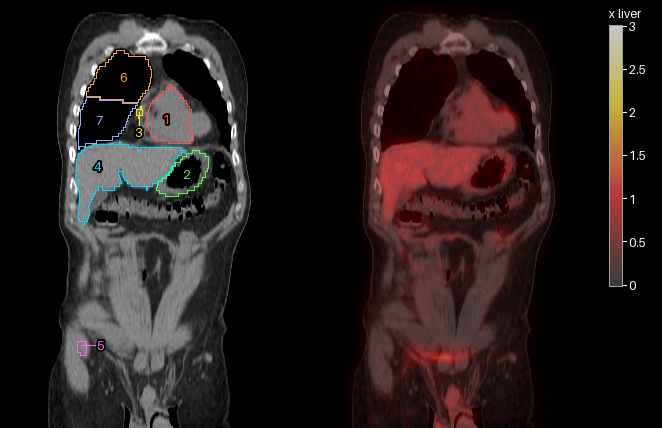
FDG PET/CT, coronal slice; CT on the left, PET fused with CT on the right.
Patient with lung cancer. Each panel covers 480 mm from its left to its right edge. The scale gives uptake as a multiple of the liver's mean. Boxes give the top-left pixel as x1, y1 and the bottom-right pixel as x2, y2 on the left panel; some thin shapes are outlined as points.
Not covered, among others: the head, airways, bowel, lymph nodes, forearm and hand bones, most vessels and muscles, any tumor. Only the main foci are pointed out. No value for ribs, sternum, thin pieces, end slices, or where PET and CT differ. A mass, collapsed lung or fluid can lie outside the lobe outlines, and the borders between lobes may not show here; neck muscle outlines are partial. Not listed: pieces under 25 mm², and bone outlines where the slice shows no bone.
The plane lies in the front part of the trunk.
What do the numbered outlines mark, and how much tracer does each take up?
1: right ventricle, about 0.6 x liver
2: stomach with its contents, about 0.4 x liver
3: right atrium
4: liver, mean uptake on this slice 0.9 times the whole liver's mean
5: right iliopsoas muscle
6: upper lobe of the right lung, about 0.2 x liver
7: middle lobe of the right lung, about 0.2 x liver
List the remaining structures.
Gallbladder: x1=89 y1=187 x2=107 y2=211; about 0.6 x liver
Upper lobe of the left lung: outline 179,50 180,53 189,53 195,59 201,59 202,65 207,69 208,77 217,84 219,96 225,103 226,124 230,128 228,149 220,136 222,131 218,127 218,119 214,112 202,99 189,93 186,87 179,83 175,77 171,77 163,65 165,56 174,56; about 0.1 x liver
Heart muscle: x1=189 y1=109 x2=210 y2=136
Left ventricle: x1=198 y1=122 x2=204 y2=130
Sternum: x1=138 y1=31 x2=165 y2=52
Right ribs: x1=105 y1=47 x2=112 y2=55 and x1=92 y1=66 x2=96 y2=74 and x1=81 y1=84 x2=85 y2=96 and x1=74 y1=106 x2=78 y2=115 and x1=70 y1=125 x2=75 y2=136 and x1=70 y1=147 x2=74 y2=161 and x1=70 y1=178 x2=76 y2=193
Left ribs: x1=203 y1=59 x2=209 y2=68 and x1=217 y1=81 x2=221 y2=90 and x1=227 y1=100 x2=230 y2=111 and x1=231 y1=125 x2=235 y2=136 and x1=233 y1=150 x2=238 y2=165